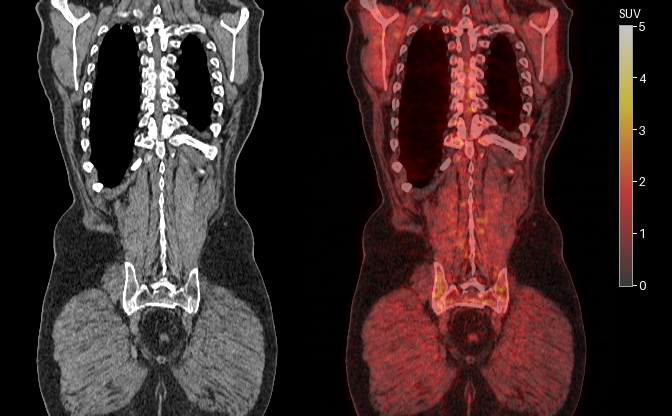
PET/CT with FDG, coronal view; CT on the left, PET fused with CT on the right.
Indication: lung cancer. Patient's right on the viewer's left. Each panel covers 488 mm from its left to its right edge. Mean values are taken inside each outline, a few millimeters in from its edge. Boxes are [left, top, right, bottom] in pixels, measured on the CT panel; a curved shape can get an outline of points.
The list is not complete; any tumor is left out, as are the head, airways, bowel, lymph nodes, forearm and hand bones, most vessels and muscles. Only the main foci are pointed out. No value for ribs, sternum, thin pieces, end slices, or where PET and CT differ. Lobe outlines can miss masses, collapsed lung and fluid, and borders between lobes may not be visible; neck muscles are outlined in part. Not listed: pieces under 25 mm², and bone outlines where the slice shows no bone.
The plane lies in the back part of the trunk.
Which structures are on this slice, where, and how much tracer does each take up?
Left lower lobe, [175, 49, 212, 130], SUVmean 0.4. The right lower lobe is at [89, 66, 139, 186], SUVmean 0.4. Left upper lobe: [180, 36, 202, 51]. Right upper lobe [98, 24, 139, 72]: SUVmean 0.4. The left deep back muscles are at [166, 148, 212, 282] and [161, 0, 179, 23], SUVmean 1.3. Right deep back muscles, [117, 159, 159, 280] and [132, 0, 151, 21], SUVmean 1.4. Left gluteus maximus, [176, 285, 259, 413], SUVmean 1.0. Right gluteus maximus, [56, 289, 142, 413], SUVmean 1.2. Right gluteus medius [103, 262, 123, 295]: SUVmean 1.1. Left ilium, [185, 268, 198, 312], SUVmean 2.1. The right ilium is at [122, 260, 137, 314], SUVmean 2.1. Sacrum [134, 277, 190, 312]: SUVmean 1.8. Left scapula, outline 243,7 247,9 248,14 242,27 234,36 233,76 231,80 233,36 228,29 221,25 221,21 228,28 236,28, SUVmean 1.4. The right scapula is at outline 51,0 66,0 70,12 76,19 80,19 88,11 89,13 87,18 75,28 76,89 73,74 73,26 66,20 63,13 52,5, SUVmean 1.3. Vertebrae (parts of 17 levels), [152, 6, 159, 14] and [133, 9, 141, 18] and [148, 17, 163, 27] and [159, 24, 176, 38] and [142, 28, 153, 36] and [148, 39, 151, 53] and [161, 39, 166, 50] and [146, 58, 153, 70] and [160, 58, 166, 70] and [145, 71, 167, 85] and [146, 88, 156, 100] and [159, 88, 167, 100] and [147, 103, 153, 115] and [162, 103, 167, 111] and [162, 116, 175, 138] and [148, 118, 155, 136] and [142, 137, 164, 156] and [168, 137, 179, 145] and [145, 154, 150, 162] and [159, 161, 163, 171] and [159, 176, 163, 188] and [159, 193, 162, 207] and [160, 210, 163, 228] and [160, 229, 165, 244] and [160, 245, 164, 261] and [162, 262, 165, 274], SUVmean 1.6. The right ribs are at [118, 13, 127, 16] and [98, 26, 106, 35] and [134, 26, 139, 33] and [139, 41, 145, 48] and [90, 45, 97, 55] and [140, 54, 147, 65] and [87, 64, 92, 74] and [142, 67, 147, 80] and [84, 82, 90, 93] and [142, 82, 147, 95] and [83, 99, 88, 110] and [142, 99, 146, 110] and [139, 114, 147, 126] and [81, 118, 88, 128] and [135, 135, 142, 145] and [81, 139, 87, 149] and [132, 157, 140, 168] and [83, 161, 90, 171] and [91, 184, 100, 192]. Left ribs: [176, 24, 205, 33] and [170, 41, 178, 46] and [207, 41, 215, 51] and [167, 54, 175, 63] and [211, 58, 217, 66] and [167, 67, 173, 78] and [213, 71, 220, 81] and [167, 82, 173, 93] and [215, 86, 222, 96] and [168, 97, 177, 108] and [215, 103, 222, 115] and [171, 114, 186, 125] and [211, 124, 220, 136] and outline 180,135 188,135 201,144 215,146 217,151 210,158 206,156 206,152 200,147 196,145 193,147 189,143 182,141 and [198, 169, 203, 171].